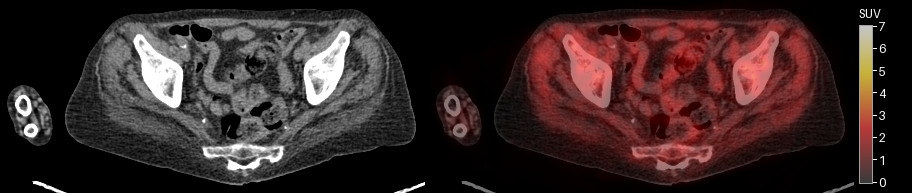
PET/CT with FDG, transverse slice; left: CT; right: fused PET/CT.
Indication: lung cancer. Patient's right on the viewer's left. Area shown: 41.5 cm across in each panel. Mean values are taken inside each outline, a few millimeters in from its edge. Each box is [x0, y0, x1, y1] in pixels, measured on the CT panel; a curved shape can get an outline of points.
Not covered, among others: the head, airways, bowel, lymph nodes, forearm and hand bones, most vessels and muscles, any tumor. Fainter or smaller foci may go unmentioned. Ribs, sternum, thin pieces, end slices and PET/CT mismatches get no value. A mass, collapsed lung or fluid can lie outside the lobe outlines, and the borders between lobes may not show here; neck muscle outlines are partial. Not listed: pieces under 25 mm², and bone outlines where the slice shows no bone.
The slice passes through the pelvis.
| Structure | Location | Uptake |
|---|---|---|
| right external iliac artery | [177, 39, 187, 47] | - |
| left external iliac vein | [294, 46, 300, 59] | - |
| right external iliac vein | [181, 48, 190, 61] | - |
| left gluteus maximus | outline 372,97 377,97 381,105 367,121 302,152 295,152 292,148 298,137 326,117 356,108 | SUVmean 1.3 |
| right gluteus maximus | outline 104,97 179,129 196,143 200,155 188,155 173,145 115,124 104,113 | SUVmean 1.1 |
| left gluteus medius | outline 369,42 373,42 379,52 379,76 373,93 362,101 329,110 335,100 344,96 365,75 365,48 | SUVmean 1.7 |
| right gluteus medius | [101, 49, 134, 105] | SUVmean 1.7 |
| left gluteus minimus | outline 358,37 365,40 361,68 345,90 335,96 351,61 352,46 | SUVmean 1.2 |
| right gluteus minimus | outline 118,43 127,46 131,64 154,99 140,95 124,76 117,62 | SUVmean 1.5 |
| left iliopsoas | outline 340,22 351,30 340,31 316,55 301,58 298,51 303,43 319,39 | SUVmean 1.7 |
| right iliopsoas | outline 132,25 143,26 160,39 177,46 182,52 182,59 171,61 142,36 131,35 128,28 | SUVmean 2.0 |
| left ilium | [303, 31, 348, 104] | SUVmean 2.1 |
| right ilium | [134, 36, 182, 107] | SUVmean 2.0 |
| sacrum | [203, 143, 282, 168] | SUVmean 1.6 |